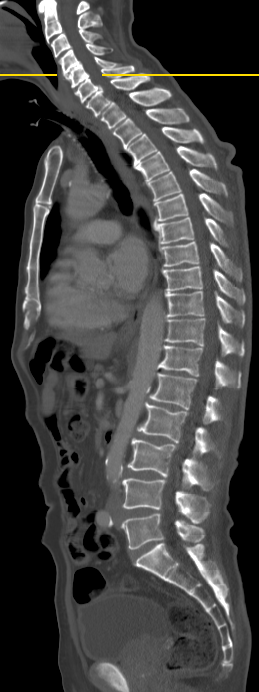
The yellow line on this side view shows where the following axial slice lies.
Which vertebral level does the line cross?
Level: C5.
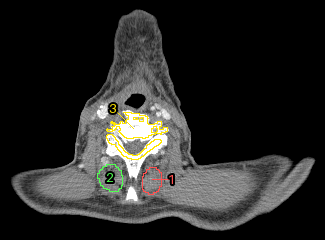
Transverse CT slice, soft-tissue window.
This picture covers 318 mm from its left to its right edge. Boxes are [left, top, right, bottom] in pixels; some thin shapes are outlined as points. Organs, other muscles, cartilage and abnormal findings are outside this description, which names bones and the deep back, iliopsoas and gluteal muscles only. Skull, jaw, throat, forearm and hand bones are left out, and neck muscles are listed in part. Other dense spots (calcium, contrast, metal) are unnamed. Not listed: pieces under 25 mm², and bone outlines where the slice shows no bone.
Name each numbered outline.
1: left deep back muscles (part)
2: right deep back muscles (part)
3: C5 vertebra
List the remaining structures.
Part of C6: outline 159,134 160,135 165,135 165,143 163,143 162,145 159,147 159,148 157,148 155,152 148,152 147,154 144,156 144,158 142,159 141,165 139,166 138,174 136,175 136,177 132,177 131,175 130,177 129,177 128,164 126,163 125,159 123,158 121,155 119,154 109,154 108,152 108,143 106,142 106,139 107,142 109,144 111,145 114,145 116,149 123,157 125,157 127,159 130,159 131,160 138,160 143,157 148,152 152,150 155,147 158,146 162,142 162,140 160,138 154,138 148,143 149,141 150,141 151,139 154,137 154,136 156,136 and [114, 135, 125, 150]
Part of C7: [128, 190, 135, 197]